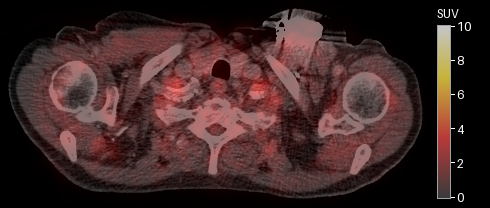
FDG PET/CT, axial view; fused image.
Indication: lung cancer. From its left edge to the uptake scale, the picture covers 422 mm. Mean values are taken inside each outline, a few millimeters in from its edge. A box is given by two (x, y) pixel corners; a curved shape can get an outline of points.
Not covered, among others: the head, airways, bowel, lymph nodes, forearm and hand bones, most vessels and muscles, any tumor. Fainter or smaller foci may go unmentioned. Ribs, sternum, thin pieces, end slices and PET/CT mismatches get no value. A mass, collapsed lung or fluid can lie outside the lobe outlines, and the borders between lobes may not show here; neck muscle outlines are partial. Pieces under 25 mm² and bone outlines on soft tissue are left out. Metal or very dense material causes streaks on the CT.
Level of the thoracic inlet.
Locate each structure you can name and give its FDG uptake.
Left thyroid lobe (229, 55)-(247, 77) and (217, 50)-(225, 59): SUVmean 1.6. Right thyroid lobe (191, 52)-(216, 74): SUVmean 1.8. Left deep back muscles, (220, 141)-(253, 171), SUVmean 1.1. Right deep back muscles, (177, 138)-(207, 166), SUVmean 1.0. Left clavicle, outline (265, 55) (270, 55) (290, 71) (299, 88) (298, 100), SUVmean 1.3. The right clavicle is at outline (176, 45) (182, 46) (180, 52) (140, 86) (138, 78) (146, 64), SUVmean 1.3. The left humerus is at (343, 72)-(388, 124), SUVmean 0.6. Right humerus (49, 61)-(97, 114): SUVmean 0.9. Left scapula, (318, 112)-(365, 136) and (351, 144)-(370, 173), SUVmean 1.2. Right scapula, (73, 90)-(117, 128) and (60, 131)-(76, 160), SUVmean 1.3. The vertebrae (parts of three levels) are at (205, 98)-(228, 104) and outline (206, 107) (228, 109) (238, 125) (246, 130) (253, 129) (251, 134) (234, 135) (219, 147) (214, 172) (209, 172) (211, 147) (208, 142) (186, 128) and (177, 138)-(184, 145), SUVmean 1.7. Right rib: (157, 105)-(192, 123). The left rib is at (234, 108)-(274, 128).
A focus of increased uptake lies in the lower neck, right of the midline, at (168, 79)-(181, 95); peak SUV 4.1 in this picture. Focal uptake in the lower neck, left of the midline, at (253, 81)-(266, 93): peak SUV 3.9 in this picture.